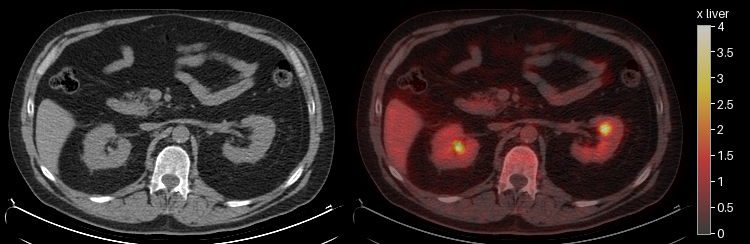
PET/CT with FDG, transverse slice; left: CT; right: fused PET/CT.
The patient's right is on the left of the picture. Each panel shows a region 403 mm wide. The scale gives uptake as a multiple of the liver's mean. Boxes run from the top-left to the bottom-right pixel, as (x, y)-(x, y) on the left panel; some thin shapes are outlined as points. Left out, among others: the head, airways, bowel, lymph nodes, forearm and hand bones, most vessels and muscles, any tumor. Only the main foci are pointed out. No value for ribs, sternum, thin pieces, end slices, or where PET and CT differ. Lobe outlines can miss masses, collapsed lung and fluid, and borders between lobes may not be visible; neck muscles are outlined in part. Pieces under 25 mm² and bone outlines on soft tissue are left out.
Abdominal level.
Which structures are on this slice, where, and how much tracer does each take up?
| Structure | Location | Uptake |
|---|---|---|
| left kidney | (222, 115)-(275, 163) | mean uptake 1.2 times the liver's |
| right kidney | (82, 124)-(131, 168) | mean uptake 1.1 times the liver's |
| liver | (36, 99)-(75, 173) | here 1.0 times the whole liver's mean |
| pancreas | (126, 92)-(158, 116) | mean uptake 0.7 times the liver's |
| aorta | (172, 126)-(189, 143) | mean uptake 0.7 times the liver's |
| inferior vena cava | (140, 123)-(157, 130) | - |
| left deep back muscles | (173, 195)-(231, 222) | mean uptake 0.3 times the liver's |
| right deep back muscles | (96, 193)-(161, 220) | mean uptake 0.3 times the liver's |
| vertebra | (149, 146)-(189, 198) | mean uptake 1.0 times the liver's |
| right ribs | (28, 99)-(32, 114) and (41, 167)-(53, 180) and (90, 197)-(111, 201) | - |
| left ribs | (309, 101)-(314, 112) and (286, 169)-(302, 186) and (227, 201)-(250, 205) | - |
On PET there is increased uptake at (251, 123)-(262, 134), in or next to the left kidney (peak uptake 3.6 times the liver's mean). Increased uptake in or close to the right kidney lies at (105, 141)-(116, 152); peak over 4 x liver, where the scale ends.